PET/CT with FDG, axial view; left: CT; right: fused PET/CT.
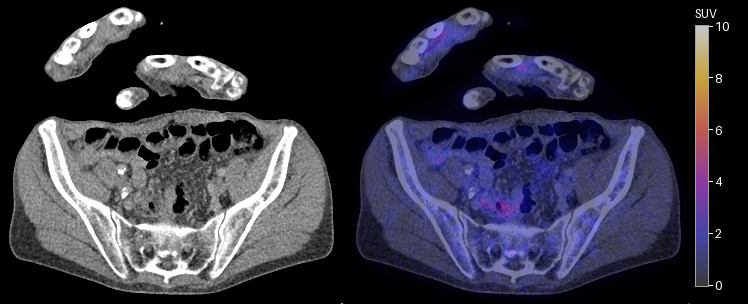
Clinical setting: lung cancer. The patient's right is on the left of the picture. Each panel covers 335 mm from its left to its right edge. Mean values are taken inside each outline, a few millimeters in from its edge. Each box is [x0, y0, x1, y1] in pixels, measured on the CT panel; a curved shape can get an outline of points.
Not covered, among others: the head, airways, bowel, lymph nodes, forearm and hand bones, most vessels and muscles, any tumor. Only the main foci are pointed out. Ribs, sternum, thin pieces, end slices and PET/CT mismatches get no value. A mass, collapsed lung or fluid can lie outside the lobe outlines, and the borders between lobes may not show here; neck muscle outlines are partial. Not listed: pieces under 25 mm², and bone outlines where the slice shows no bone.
Pelvic level.
Left iliac artery: [218, 168, 224, 174]. The right iliac artery is at [117, 165, 125, 173]. Left iliac vein: [214, 178, 225, 194]. The right iliac vein is at [115, 175, 125, 187]. Left deep back muscles at [175, 277, 194, 285]. Right deep back muscles: [137, 272, 161, 284]. The left gluteus maximus is at outline 288,234 304,235 304,244 290,253 265,259 239,273 225,276 232,263 249,248, SUVmean about 0.6. The right gluteus maximus is at outline 41,228 87,246 104,260 110,268 110,276 41,244 35,234, SUVmean about 0.7. The left gluteus medius is at outline 309,151 316,155 321,166 322,197 316,221 308,227 282,228 246,242 255,226 300,193, SUVmean about 0.8. Right gluteus medius, outline 23,162 27,163 45,196 84,226 88,241 32,221 18,190 17,171, SUVmean about 0.8. The left gluteus minimus is at outline 295,140 307,148 298,188 285,204 265,214 266,206 285,185, SUVmean about 0.7. Right gluteus minimus outline 37,142 44,155 48,176 73,208 73,213 58,205 41,187 32,164 32,152: SUVmean about 0.9. Left iliopsoas, [223, 134, 281, 201], SUVmean about 0.8. Right iliopsoas, [65, 149, 114, 199], SUVmean about 1.0. The left ilium is at outline 291,126 296,129 296,134 291,140 281,190 256,215 230,261 212,278 218,231 226,212 262,185 285,128, SUVmean about 1.4. Right ilium outline 46,120 54,122 54,133 73,184 86,197 110,211 124,276 111,267 85,220 55,185 45,142 38,130: SUVmean about 1.5. Sacrum, [112, 212, 222, 282], SUVmean about 1.3.